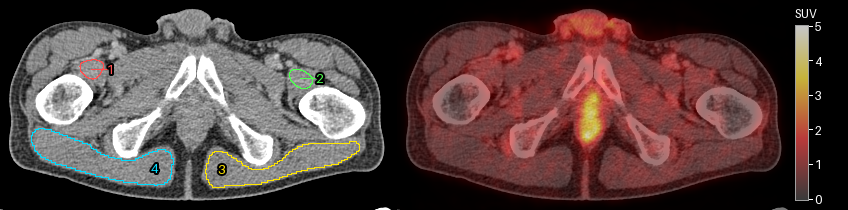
PET/CT with FDG, axial slice; CT on the left, PET fused with CT on the right.
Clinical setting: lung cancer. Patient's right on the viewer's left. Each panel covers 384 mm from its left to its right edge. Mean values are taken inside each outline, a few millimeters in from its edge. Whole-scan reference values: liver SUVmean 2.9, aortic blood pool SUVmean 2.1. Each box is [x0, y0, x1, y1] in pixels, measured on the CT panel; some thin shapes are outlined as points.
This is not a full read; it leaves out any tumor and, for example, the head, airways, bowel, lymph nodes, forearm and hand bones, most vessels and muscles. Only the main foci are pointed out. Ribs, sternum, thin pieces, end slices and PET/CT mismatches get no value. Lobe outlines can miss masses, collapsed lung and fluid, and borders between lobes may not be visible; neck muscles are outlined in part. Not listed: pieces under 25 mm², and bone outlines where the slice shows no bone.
Pelvic level.
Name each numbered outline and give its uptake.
1: right iliopsoas, SUVmean about 1.1
2: left iliopsoas, SUVmean about 1.1
3: left gluteus maximus, SUVmean about 0.8
4: right gluteus maximus, SUVmean about 0.7
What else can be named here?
Left ischium and pubic bone: outline 203,54 213,63 227,110 252,131 271,138 271,154 264,164 255,165 246,160 242,143 229,127 225,112 198,79 198,63; SUVmean about 1.1
Right ischium and pubic bone: outline 189,55 194,57 193,79 181,93 162,106 159,116 145,131 137,153 130,157 120,156 112,143 114,128 147,117 159,108 183,60; SUVmean about 1.1
Left femur: [299, 87, 364, 138]; SUVmean about 0.5
Right femur: [36, 74, 92, 124]; SUVmean about 0.6